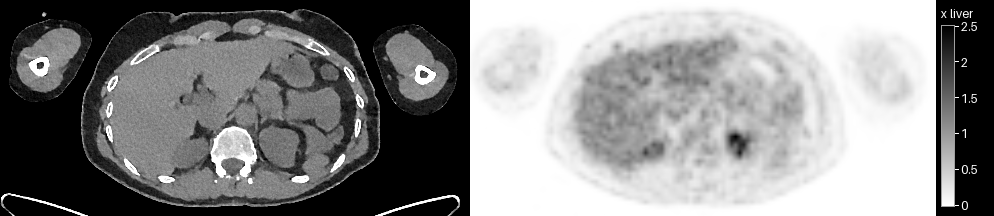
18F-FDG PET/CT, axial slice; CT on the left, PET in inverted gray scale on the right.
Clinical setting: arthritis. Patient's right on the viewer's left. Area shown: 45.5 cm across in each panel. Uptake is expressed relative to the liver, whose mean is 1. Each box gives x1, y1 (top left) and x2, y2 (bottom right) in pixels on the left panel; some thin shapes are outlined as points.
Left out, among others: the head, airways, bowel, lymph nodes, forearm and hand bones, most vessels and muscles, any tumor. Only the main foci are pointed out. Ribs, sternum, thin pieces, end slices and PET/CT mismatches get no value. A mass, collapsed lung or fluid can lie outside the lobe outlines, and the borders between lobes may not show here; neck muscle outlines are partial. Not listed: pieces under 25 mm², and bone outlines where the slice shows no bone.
Abdomen.
Structures:
- Left adrenal gland: x1=262 y1=112 x2=269 y2=122
- Left kidney: x1=260 y1=127 x2=299 y2=166; mean uptake 1.1 times the liver's
- Right kidney: x1=173 y1=138 x2=206 y2=166; mean uptake 1.1 times the liver's
- Liver: x1=111 y1=37 x2=293 y2=174; mean uptake on this slice 1.0 times the whole liver's mean
- Pancreas: x1=256 y1=80 x2=281 y2=117 and x1=305 y1=126 x2=325 y2=151; mean uptake 0.8 times the liver's
- Spleen: x1=303 y1=155 x2=327 y2=172
- Stomach: x1=270 y1=50 x2=313 y2=86; mean uptake 0.3 times the liver's
- Aorta: x1=236 y1=104 x2=256 y2=125; mean uptake 0.7 times the liver's
- Inferior vena cava: x1=197 y1=106 x2=226 y2=128; mean uptake 0.8 times the liver's
- Portal and splenic vein: x1=194 y1=95 x2=209 y2=103
- Left deep back muscles: x1=239 y1=173 x2=294 y2=197; mean uptake 0.3 times the liver's
- Right deep back muscles: x1=173 y1=171 x2=229 y2=195; mean uptake 0.3 times the liver's
- Left humerus: x1=416 y1=64 x2=436 y2=85; mean uptake 0.3 times the liver's
- Right humerus: x1=28 y1=56 x2=49 y2=75; mean uptake 0.3 times the liver's
- Vertebra: x1=210 y1=127 x2=255 y2=173; mean uptake 0.7 times the liver's
- Right ribs: x1=132 y1=45 x2=158 y2=64 and x1=107 y1=76 x2=117 y2=90 and x1=107 y1=102 x2=111 y2=116 and x1=106 y1=125 x2=111 y2=141 and x1=124 y1=159 x2=138 y2=175 and x1=158 y1=176 x2=174 y2=182
- Left ribs: x1=307 y1=39 x2=328 y2=53 and x1=344 y1=67 x2=354 y2=80 and x1=356 y1=94 x2=363 y2=107 and x1=355 y1=119 x2=360 y2=135 and x1=332 y1=154 x2=345 y2=170 and x1=292 y1=176 x2=308 y2=182
Increased uptake in or close to the left kidney lies at x1=261 y1=135 x2=269 y2=141 and x1=269 y1=142 x2=274 y2=146; highest among them: peak above 2.5 times the liver's mean, the top of the scale.